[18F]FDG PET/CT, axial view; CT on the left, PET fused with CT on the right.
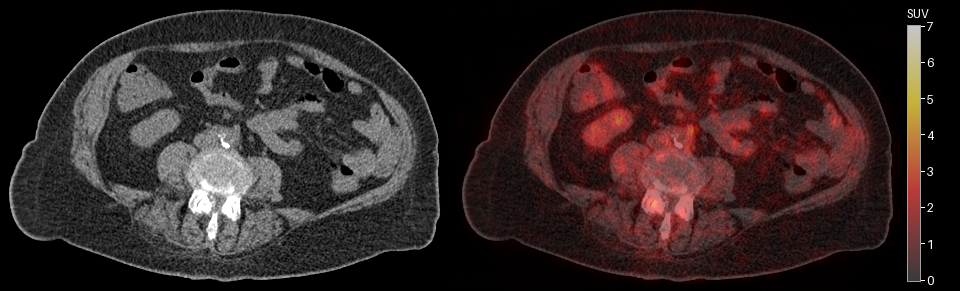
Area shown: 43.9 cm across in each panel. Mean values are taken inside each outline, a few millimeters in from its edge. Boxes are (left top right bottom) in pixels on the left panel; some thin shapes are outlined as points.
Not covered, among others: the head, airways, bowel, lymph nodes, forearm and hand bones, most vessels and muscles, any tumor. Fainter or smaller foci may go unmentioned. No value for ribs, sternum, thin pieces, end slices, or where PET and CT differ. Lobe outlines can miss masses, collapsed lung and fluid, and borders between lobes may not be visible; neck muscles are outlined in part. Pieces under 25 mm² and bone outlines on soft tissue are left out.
The slice passes through the abdomen.
Structures:
Right kidney: (130 109 179 146); SUVmean 2.4
Left common iliac artery: (226 135 234 145)
Right common iliac artery: (206 126 226 145)
Right common iliac vein: (198 135 206 145)
Left deep back muscles: (220 212 279 254); SUVmean 0.8
Right deep back muscles: (137 203 203 246); SUVmean 0.9
Left psoas: (254 158 280 199); SUVmean 1.1
Right psoas: (158 143 191 185); SUVmean 1.6
Vertebrae (parts of two levels): (201 179 233 192) and (189 189 206 211) and (226 195 239 220) and (197 198 210 212) and (223 203 231 215) and (206 215 217 237)